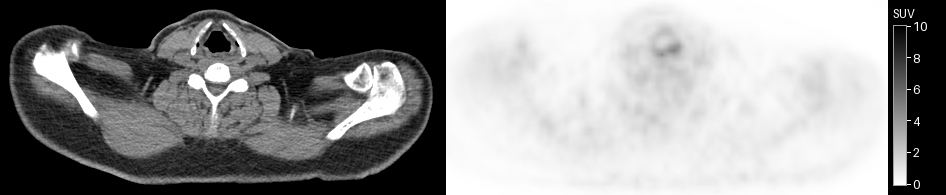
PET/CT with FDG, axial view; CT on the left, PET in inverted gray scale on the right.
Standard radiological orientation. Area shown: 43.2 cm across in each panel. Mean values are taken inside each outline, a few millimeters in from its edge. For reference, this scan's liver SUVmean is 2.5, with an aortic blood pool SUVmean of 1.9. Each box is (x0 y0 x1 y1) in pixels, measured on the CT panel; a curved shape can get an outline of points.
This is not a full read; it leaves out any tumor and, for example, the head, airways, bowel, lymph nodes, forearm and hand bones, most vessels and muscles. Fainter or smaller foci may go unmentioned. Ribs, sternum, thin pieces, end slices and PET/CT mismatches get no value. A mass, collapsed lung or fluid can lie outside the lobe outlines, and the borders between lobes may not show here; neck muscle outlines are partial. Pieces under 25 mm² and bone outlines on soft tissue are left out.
The slice passes through the middle of the neck.
| Structure | Location | Uptake |
|---|---|---|
| left paraspinal muscles (part) | (224 109 242 128) | - |
| right paraspinal muscles (part) | (181 109 199 123) | - |
| left clavicle | (343 64 372 91) | mean SUV 1.4 |
| right clavicle | (72 44 77 54) | - |
| left scapula | outline 384,63 392,64 402,80 404,98 401,104 388,113 355,123 339,137 329,139 327,135 366,101 373,69 | mean SUV 1.1 |
| right scapula | outline 43,48 54,52 67,49 69,70 95,110 96,117 87,114 69,91 38,70 34,60 | mean SUV 1.3 |
| cervical vertebrae (parts of two levels) | (208 63 228 80) and outline 192,74 202,78 208,93 214,97 219,97 229,84 241,78 247,83 247,88 229,90 217,101 212,114 214,104 211,98 202,88 192,87 188,82 | - |
A focus of increased uptake lies in the middle of the neck, near the midline, in front of the spine, at (211 44 233 56); SUV up to 4.8 here.